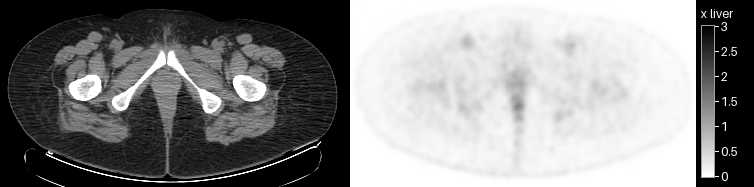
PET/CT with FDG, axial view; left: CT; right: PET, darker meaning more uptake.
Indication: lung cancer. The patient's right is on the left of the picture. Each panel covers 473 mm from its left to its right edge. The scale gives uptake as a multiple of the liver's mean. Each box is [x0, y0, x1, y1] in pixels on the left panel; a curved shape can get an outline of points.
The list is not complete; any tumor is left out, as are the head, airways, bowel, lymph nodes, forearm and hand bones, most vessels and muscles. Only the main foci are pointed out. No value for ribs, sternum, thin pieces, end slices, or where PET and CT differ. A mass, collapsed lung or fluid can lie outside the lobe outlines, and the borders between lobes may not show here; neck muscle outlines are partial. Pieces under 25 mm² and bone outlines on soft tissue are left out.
Pelvis.
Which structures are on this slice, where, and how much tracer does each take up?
The left gluteus maximus is at [207, 103, 273, 142], mean uptake 0.2 times the liver's. Right gluteus maximus, [62, 103, 126, 140], mean uptake 0.3 times the liver's. Left iliopsoas, [232, 53, 247, 72], mean uptake 0.2 times the liver's. The right iliopsoas is at [89, 54, 103, 74], mean uptake 0.3 times the liver's. Left ischium and pubic bone, outline 170,51 197,87 219,98 220,103 215,110 206,112 199,94 177,70 167,63, mean uptake 0.4 times the liver's. Right ischium and pubic bone, outline 161,52 165,62 136,87 127,106 118,110 112,104 113,98 133,86 153,65, mean uptake 0.4 times the liver's. Left femur [233, 74, 265, 100]: mean uptake 0.5 times the liver's. Right femur, [69, 74, 101, 100], mean uptake 0.5 times the liver's.